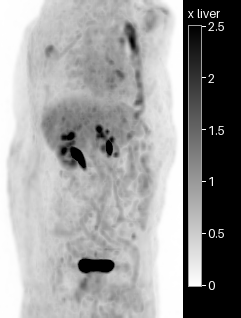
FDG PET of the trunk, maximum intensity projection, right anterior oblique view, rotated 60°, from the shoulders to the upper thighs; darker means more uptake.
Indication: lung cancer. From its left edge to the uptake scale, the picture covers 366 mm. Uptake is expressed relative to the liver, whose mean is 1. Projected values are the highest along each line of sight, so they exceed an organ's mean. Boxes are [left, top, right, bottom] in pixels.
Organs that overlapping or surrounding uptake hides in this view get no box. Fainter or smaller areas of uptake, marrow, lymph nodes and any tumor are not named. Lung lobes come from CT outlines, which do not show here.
Organs that stand out:
Liver: [39, 93, 137, 170]; projected value about 1.1 x the liver's mean
Left kidney: [88, 119, 122, 168]; peak over 2.5 x liver, where the scale ends
Right kidney: [55, 127, 87, 178]; peak over 2.5 x liver, where the scale ends
Urinary bladder: [76, 257, 116, 273]; peak over 2.5 x liver, where the scale ends
Focal uptake over the sternum, at [127, 34, 136, 50]: peak over 2.5 x liver, where the scale ends. There is a focus of increased uptake in the chest, near the midline (peak uptake 2.0 times the liver's mean), at [123, 22, 135, 33].